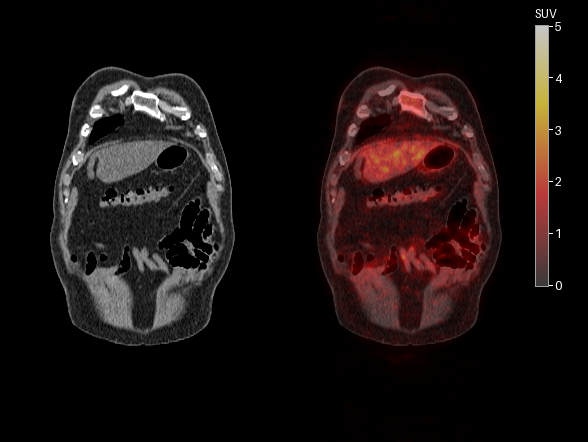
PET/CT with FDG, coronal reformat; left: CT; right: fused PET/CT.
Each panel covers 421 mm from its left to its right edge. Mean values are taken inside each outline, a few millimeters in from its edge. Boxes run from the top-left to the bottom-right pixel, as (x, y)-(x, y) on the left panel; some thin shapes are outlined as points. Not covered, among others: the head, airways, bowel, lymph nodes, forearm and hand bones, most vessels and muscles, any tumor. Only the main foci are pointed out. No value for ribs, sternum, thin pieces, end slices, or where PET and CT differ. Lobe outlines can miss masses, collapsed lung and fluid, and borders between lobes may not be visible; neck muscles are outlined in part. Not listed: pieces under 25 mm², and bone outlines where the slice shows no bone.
The plane lies in the front part of the trunk.
Structures:
Liver: (87, 140)-(172, 183); mean SUV 1.9
Middle lobe of the right lung: (89, 116)-(121, 141)
Stomach with its contents: (154, 142)-(188, 169); mean SUV 0.5, well below the liver
Sternum: (131, 90)-(159, 117)
Right ribs: (89, 109)-(92, 117) and (81, 124)-(86, 136)